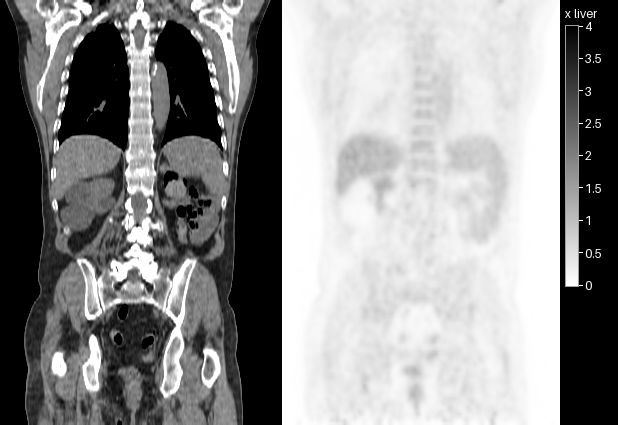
FDG PET/CT, coronal slice; CT on the left, PET in inverted gray scale on the right.
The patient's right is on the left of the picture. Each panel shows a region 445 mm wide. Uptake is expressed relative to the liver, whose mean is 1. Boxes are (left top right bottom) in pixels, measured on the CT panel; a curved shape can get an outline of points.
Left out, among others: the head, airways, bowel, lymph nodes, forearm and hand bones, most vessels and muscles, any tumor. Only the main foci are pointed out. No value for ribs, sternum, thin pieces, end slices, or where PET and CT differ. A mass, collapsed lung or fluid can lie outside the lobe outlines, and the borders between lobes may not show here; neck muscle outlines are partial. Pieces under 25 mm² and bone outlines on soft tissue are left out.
The plane lies in the back part of the trunk.
Right kidney (86 178 114 215): mean uptake 0.8 times the liver's. Liver (55 134 119 199): here 1.0 times the whole liver's mean. Left lower lobe, (155 41 221 146), mean uptake 0.3 times the liver's. Right lower lobe (59 47 128 149): mean uptake 0.3 times the liver's. Left upper lobe, (159 22 200 49), mean uptake 0.3 times the liver's. Right upper lobe, (72 22 122 61), mean uptake 0.2 times the liver's. Spleen (163 137 224 193): mean uptake 0.8 times the liver's. The aorta is at (151 59 170 130), mean uptake 0.7 times the liver's. The left deep back muscles are at (145 0 158 18) and (155 247 162 252), mean uptake 0.4 times the liver's. Right deep back muscles, (104 234 123 261) and (116 0 134 18), mean uptake 0.3 times the liver's. The right gluteus maximus is at (45 309 58 352). The left gluteus medius is at (189 266 218 343), mean uptake 0.3 times the liver's. The right gluteus medius is at (56 262 82 321), mean uptake 0.3 times the liver's. Left hip bone, (160 259 195 396), mean uptake 0.4 times the liver's. The right ilium is at (77 259 101 318), mean uptake 0.6 times the liver's. Right hip bone, (83 334 100 393), mean uptake 0.4 times the liver's. Sacrum (97 266 171 311): mean uptake 0.5 times the liver's. Left clavicle (191 0 215 11): mean uptake 0.3 times the liver's. Right clavicle, (64 0 90 15), mean uptake 0.4 times the liver's. Left femur, (202 350 220 386), mean uptake 0.1 times the liver's. The right femur is at (52 353 66 377). Left humerus, (222 0 242 18), mean uptake 0.3 times the liver's. Right humerus (37 0 58 21): mean uptake 0.3 times the liver's. Left scapula outline 216,0 218,0 218,5 223,9 225,15 232,19 232,46 239,81 235,111 230,111 228,66 221,37 213,27 203,24 199,18 199,9 205,9 206,6 209,9 210,6 215,5: mean uptake 0.4 times the liver's. Right scapula (45 6 81 65) and (37 72 45 108): mean uptake 0.4 times the liver's. Vertebrae (parts of 17 levels) (136 0 142 8) and (129 12 148 21) and (124 22 134 30) and (143 22 155 27) and (130 34 135 49) and (143 34 148 49) and (129 50 149 65) and (130 66 148 77) and (129 78 149 93) and (130 94 150 108) and (129 109 151 121) and (129 122 151 136) and (127 141 154 155) and (127 159 155 174) and (126 175 153 193) and (125 197 131 211) and (147 200 151 211) and (129 216 133 227) and (121 216 128 227) and outline 147,216 151,222 161,222 161,230 157,230 156,227 149,227 145,246 142,243 138,243 137,240 127,240 127,234 131,233 132,228 141,228 142,231 146,227 and (143 222 144 227) and (148 237 152 246) and (124 244 149 261) and (116 253 153 271): mean uptake 0.7 times the liver's. The right ribs are at (93 12 107 24) and (115 22 120 27) and (122 34 128 40) and (74 37 82 46) and (125 47 131 52) and (65 56 71 65) and (61 72 68 80) and (61 87 67 96) and (58 103 63 115) and (54 122 59 133) and (54 141 58 152) and (51 169 55 180) and (53 200 56 208) and (64 228 67 233). Left ribs at (158 22 164 27) and (192 31 202 40) and (149 34 156 43) and (149 47 153 52) and (203 50 211 58) and (208 66 215 74) and (211 78 218 90) and (215 97 221 108) and (218 116 223 127) and (222 137 226 149) and (224 162 227 174) and (222 197 225 208).